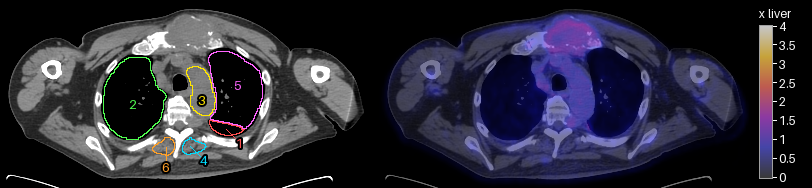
18F-FDG PET/CT, transverse slice; CT on the left, PET fused with CT on the right.
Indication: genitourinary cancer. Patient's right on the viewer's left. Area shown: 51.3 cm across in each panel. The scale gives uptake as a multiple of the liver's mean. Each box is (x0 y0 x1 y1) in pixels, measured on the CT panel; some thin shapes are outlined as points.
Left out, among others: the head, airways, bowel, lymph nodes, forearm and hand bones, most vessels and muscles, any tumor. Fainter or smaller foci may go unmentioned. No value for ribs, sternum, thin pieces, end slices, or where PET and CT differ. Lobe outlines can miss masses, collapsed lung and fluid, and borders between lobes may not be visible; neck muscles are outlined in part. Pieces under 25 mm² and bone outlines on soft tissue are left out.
The slice passes through the chest.
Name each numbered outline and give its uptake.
1: left lower lobe
2: right upper lobe, mean uptake 0.4 times the liver's
3: aorta, mean uptake 0.9 times the liver's
4: left deep back muscles, mean uptake 0.4 times the liver's
5: left upper lobe, mean uptake 0.3 times the liver's
6: right deep back muscles, mean uptake 0.5 times the liver's
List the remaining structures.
Left humerus: (310 65 329 82); mean uptake 0.3 times the liver's
Right humerus: (41 60 61 78); mean uptake 0.4 times the liver's
Left scapula: outline 272,129 276,129 277,131 275,137 270,142 261,145 254,155 249,157 249,154 255,150 264,136; mean uptake 0.5 times the liver's
Right scapula: outline 89,136 96,138 103,153 113,165 112,169 105,157 86,143 86,139; mean uptake 0.5 times the liver's
Sternum: (156 32 173 47)
Vertebrae (parts of three levels): (168 96 188 107) and (166 109 189 124) and (167 129 177 133) and (182 129 190 133) and outline 166,130 172,131 175,135 182,135 186,131 191,130 191,132 179,143 176,156 174,156 176,150 176,139 174,136 166,133 and (196 137 202 141); mean uptake 0.5 times the liver's
Right ribs: (132 40 151 54) and (107 60 116 72) and (95 91 100 105) and (98 122 108 135) and (127 137 154 151)
Left ribs: (214 42 221 48) and (236 46 247 56) and (262 69 269 84) and (260 98 268 118) and (204 135 249 146)
There is a focus of increased uptake in the chest, left of the midline (peak uptake 1.6 times the liver's mean), at (182 21 211 32). Focal uptake in the chest, near the midline, at (173 28 177 31): peak uptake 1.4 times the liver's mean.